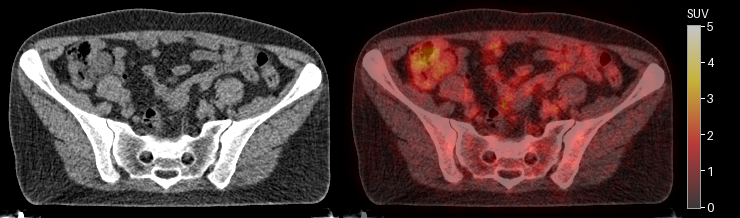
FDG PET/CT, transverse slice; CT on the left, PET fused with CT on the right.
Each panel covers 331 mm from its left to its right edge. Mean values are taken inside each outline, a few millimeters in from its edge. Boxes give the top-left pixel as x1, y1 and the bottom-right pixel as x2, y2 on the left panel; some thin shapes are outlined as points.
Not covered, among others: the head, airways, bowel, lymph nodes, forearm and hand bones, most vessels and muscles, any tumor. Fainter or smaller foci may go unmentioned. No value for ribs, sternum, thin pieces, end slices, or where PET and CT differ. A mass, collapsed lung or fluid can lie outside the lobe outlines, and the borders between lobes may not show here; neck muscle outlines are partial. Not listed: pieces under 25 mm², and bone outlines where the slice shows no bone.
Pelvis.
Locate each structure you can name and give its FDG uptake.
[{"structure": "left iliac artery", "location": "x1=212 y1=100 x2=223 y2=106"}, {"structure": "right iliac artery", "location": "x1=122 y1=89 x2=129 y2=96"}, {"structure": "left iliac vein", "location": "x1=202 y1=104 x2=215 y2=114"}, {"structure": "right iliac vein", "location": "x1=119 y1=95 x2=129 y2=105"}, {"structure": "left deep back muscles", "location": "x1=179 y1=183 x2=192 y2=189"}, {"structure": "right deep back muscles", "location": "x1=133 y1=180 x2=158 y2=191"}, {"structure": "left gluteus maximus", "location": "x1=236 y1=150 x2=280 y2=182", "uptake": "SUVmean 0.5"}, {"structure": "right gluteus maximus", "location": "outline 55,141 91,167 101,185 88,185 76,179 53,148", "uptake": "SUVmean 0.6"}, {"structure": "left gluteus medius", "location": "outline 313,90 317,92 317,102 291,136 257,159 244,162 242,152 259,127", "uptake": "SUVmean 0.7"}, {"structure": "right gluteus medius", "location": "outline 25,81 84,133 91,144 91,156 79,156 45,126 25,94 22,86", "uptake": "SUVmean 0.6"}, {"structure": "left iliacus", "location": "outline 293,78 295,80 288,94 275,105 252,116 238,116 238,110 253,98 275,95", "uptake": "SUVmean 0.6"}, {"structure": "left psoas", "location": "x1=216 y1=78 x2=243 y2=105", "uptake": "SUVmean 0.9"}, {"structure": "right iliacus", "location": "outline 50,73 95,103 108,104 108,109 98,114 65,99 53,85", "uptake": "SUVmean 0.8"}, {"structure": "right psoas", "location": "x1=98 y1=77 x2=123 y2=100", "uptake": "SUVmean 1.1"}, {"structure": "left ilium", "location": "outline 307,63 320,70 318,85 262,120 241,147 228,183 223,188 216,186 209,175 221,156 221,137 229,123 257,117 283,100", "uptake": "SUVmean 1.2"}, {"structure": "right ilium", "location": "outline 28,49 37,50 46,76 65,100 109,121 108,128 114,141 112,166 117,179 110,182 99,173 95,150 78,118 27,76 21,66 21,57", "uptake": "SUVmean 1.1"}, {"structure": "sacrum", "location": "x1=110 y1=121 x2=228 y2=188", "uptake": "SUVmean 1.1"}]